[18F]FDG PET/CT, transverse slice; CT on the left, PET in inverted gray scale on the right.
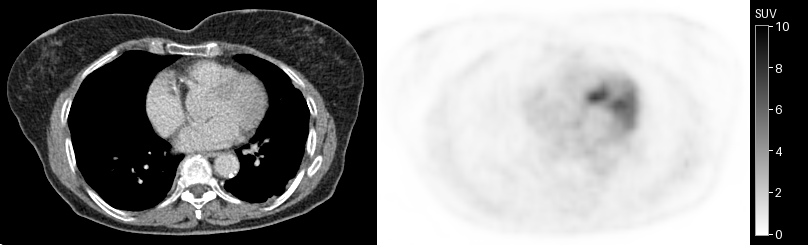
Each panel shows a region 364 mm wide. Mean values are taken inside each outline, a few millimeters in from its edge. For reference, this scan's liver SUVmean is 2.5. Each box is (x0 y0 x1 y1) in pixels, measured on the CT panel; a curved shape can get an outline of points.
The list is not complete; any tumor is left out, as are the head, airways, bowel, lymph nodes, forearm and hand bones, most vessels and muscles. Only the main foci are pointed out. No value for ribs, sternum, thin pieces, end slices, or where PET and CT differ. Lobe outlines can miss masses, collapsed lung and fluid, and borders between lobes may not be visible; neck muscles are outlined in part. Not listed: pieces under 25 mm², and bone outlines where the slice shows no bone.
Thoracic level.
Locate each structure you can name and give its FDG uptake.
[{"structure": "lower lobe of the left lung", "location": "(225 112 309 202)", "uptake": "mean SUV 0.7, well below the liver"}, {"structure": "lower lobe of the right lung", "location": "(68 91 174 210)", "uptake": "mean SUV 0.6, well below the liver"}, {"structure": "middle lobe of the right lung", "location": "(79 51 176 105)", "uptake": "mean SUV 0.5, well below the liver"}, {"structure": "upper lobe of the left lung", "location": "outline 236,55 252,55 277,66 300,91 309,113 290,114 257,130 270,107 270,94 264,81 239,62", "uptake": "mean SUV 0.4, well below the liver"}, {"structure": "heart muscle", "location": "outline 237,72 260,78 267,94 263,120 252,133 243,137 237,136 237,132 253,119 259,103 253,84 241,80 221,99 207,96 217,84", "uptake": "mean SUV 4.1, above the liver"}, {"structure": "left atrium", "location": "(177 117 236 150)", "uptake": "mean SUV 2.0, below the liver"}, {"structure": "right atrium", "location": "(144 75 184 136)", "uptake": "mean SUV 1.7, below the liver"}, {"structure": "left ventricle", "location": "(205 81 258 131)", "uptake": "mean SUV 4.2, above the liver"}, {"structure": "right ventricle", "location": "(173 60 236 93)", "uptake": "mean SUV 1.8, below the liver"}, {"structure": "aorta", "location": "(214 154 240 177) and (187 98 200 114)", "uptake": "mean SUV 1.9, below the liver"}, {"structure": "left paraspinal muscles", "location": "(204 201 243 219)", "uptake": "mean SUV 0.8"}, {"structure": "right paraspinal muscles", "location": "(159 203 193 220)", "uptake": "mean SUV 0.9"}, {"structure": "left scapula", "location": "(308 157 321 175)"}, {"structure": "sternum", "location": "(167 43 209 54)"}, {"structure": "vertebrae (parts of three levels)", "location": "(181 160 212 185) and (184 192 190 196) and (182 195 215 208) and (196 211 200 217)"}, {"structure": "right ribs", "location": "(84 52 113 76) and (62 101 70 122) and (67 140 75 171) and (161 184 181 206) and (90 192 133 220)"}, {"structure": "left ribs", "location": "(284 69 303 83) and (307 98 317 114) and (307 131 315 154) and (265 174 301 210) and (213 183 238 203)"}]